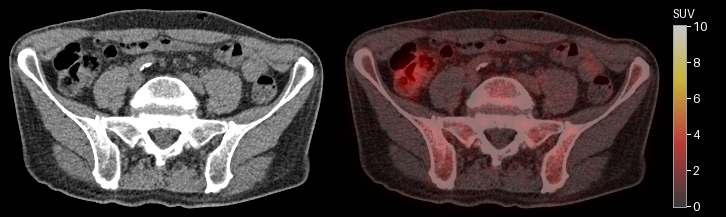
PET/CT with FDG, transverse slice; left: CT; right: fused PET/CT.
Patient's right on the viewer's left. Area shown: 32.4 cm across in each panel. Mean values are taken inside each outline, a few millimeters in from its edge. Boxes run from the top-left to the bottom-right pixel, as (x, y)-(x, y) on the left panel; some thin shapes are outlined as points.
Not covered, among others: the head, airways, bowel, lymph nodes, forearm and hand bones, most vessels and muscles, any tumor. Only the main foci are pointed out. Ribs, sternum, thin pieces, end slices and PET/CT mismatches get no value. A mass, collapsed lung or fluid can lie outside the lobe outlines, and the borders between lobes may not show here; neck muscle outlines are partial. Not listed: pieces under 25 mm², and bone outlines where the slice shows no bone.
Pelvic level.
| Structure | Location | Uptake |
|---|---|---|
| right iliac artery | (130, 55)-(154, 72) | - |
| left iliac vein | (181, 73)-(203, 92) | - |
| right iliac vein | (129, 73)-(143, 88) | - |
| left deep back muscles | (166, 158)-(200, 191) | SUVmean about 0.6 |
| right deep back muscles | (124, 155)-(155, 188) | SUVmean about 0.7 |
| left gluteus maximus | (235, 156)-(271, 186) | SUVmean about 0.5 |
| right gluteus maximus | (52, 146)-(89, 180) | SUVmean about 0.4 |
| left gluteus medius | outline (306, 86) (308, 97) (305, 103) (276, 143) (254, 157) (238, 162) (236, 152) (244, 138) (276, 115) | SUVmean about 0.6 |
| right gluteus medius | outline (24, 78) (28, 78) (58, 112) (85, 135) (91, 147) (88, 158) (64, 145) (46, 128) | SUVmean about 0.6 |
| left psoas | (204, 70)-(240, 111) | SUVmean about 0.9 |
| left iliacus | (233, 101)-(276, 121) | - |
| right psoas | (93, 69)-(128, 106) | SUVmean about 0.7 |
| right iliacus | outline (52, 90) (72, 101) (92, 107) (97, 112) (94, 115) (86, 115) (73, 111) (59, 101) (53, 95) | - |
| left ilium | outline (300, 56) (311, 62) (311, 77) (276, 111) (243, 133) (229, 159) (231, 178) (228, 183) (217, 192) (206, 192) (207, 158) (220, 146) (229, 122) (248, 124) (276, 106) (289, 88) (293, 67) | SUVmean about 1.6 |
| right ilium | outline (27, 47) (34, 50) (38, 71) (54, 97) (78, 116) (92, 119) (97, 116) (106, 137) (119, 150) (120, 175) (115, 188) (103, 188) (96, 182) (93, 175) (95, 156) (84, 130) (18, 65) (19, 52) | SUVmean about 1.6 |
| sacrum | (100, 110)-(228, 166) | SUVmean about 1.5 |
| vertebra | (130, 76)-(197, 108) | SUVmean about 1.6 |